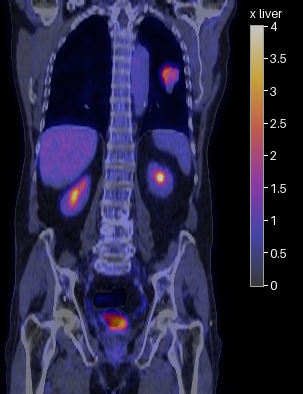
18F-FDG PET/CT, coronal slice; fused image.
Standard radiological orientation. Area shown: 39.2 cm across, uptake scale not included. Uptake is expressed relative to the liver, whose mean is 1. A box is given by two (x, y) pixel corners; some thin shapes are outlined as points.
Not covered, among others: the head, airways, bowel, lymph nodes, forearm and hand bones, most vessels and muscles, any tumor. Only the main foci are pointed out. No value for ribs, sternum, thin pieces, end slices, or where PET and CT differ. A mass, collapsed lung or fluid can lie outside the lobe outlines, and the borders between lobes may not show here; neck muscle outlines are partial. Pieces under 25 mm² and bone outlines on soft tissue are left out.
The plane lies in the back part of the trunk.
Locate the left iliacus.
At (156, 250)-(174, 268).
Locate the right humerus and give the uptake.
At (31, 0)-(58, 15); mean uptake 0.1 times the liver's.
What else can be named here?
Liver: (40, 125)-(97, 190); here 1.1 times the whole liver's mean
Right ribs: outline (94, 6) (97, 6) (98, 9) (102, 9) (102, 12) (95, 12) (94, 15) (88, 15) (87, 18) (84, 18) (83, 21) (76, 24) (71, 30) (73, 22) (75, 22) (76, 19) (79, 19) (83, 13) (86, 13) (87, 9) (93, 9) and (109, 22)-(111, 27) and (59, 38)-(64, 46) and (50, 53)-(54, 62) and (47, 66)-(51, 74) and (45, 78)-(50, 83) and (45, 88)-(49, 96) and (43, 103)-(47, 112) and (40, 119)-(43, 130) and (36, 144)-(39, 155) and (32, 172)-(35, 180)
Right upper lobe: (53, 16)-(110, 74); mean uptake 0.2 times the liver's
Right psoas: (81, 184)-(99, 246); mean uptake 0.3 times the liver's
Right femur: (21, 316)-(68, 393); mean uptake 0.2 times the liver's
Left scapula: outline (175, 3) (196, 3) (199, 12) (203, 13) (204, 16) (208, 16) (205, 21) (201, 22) (198, 34) (199, 58) (201, 63) (200, 80) (202, 93) (197, 105) (196, 100) (200, 96) (200, 63) (198, 55) (197, 34) (188, 21) (183, 21) (182, 18) (178, 18) (175, 12); mean uptake 0.3 times the liver's
Aorta: (131, 44)-(149, 115); mean uptake 0.8 times the liver's
Left psoas: (135, 188)-(151, 255); mean uptake 0.3 times the liver's
Left femur: (158, 313)-(202, 393); mean uptake 0.2 times the liver's
Left kidney: (147, 163)-(172, 196); mean uptake 1.8 times the liver's
Right clavicle: (73, 0)-(83, 5)
Left upper lobe: (139, 19)-(182, 62); mean uptake 0.2 times the liver's
Left ilium, acetabulum and ischium: outline (180, 231) (188, 231) (194, 243) (188, 243) (185, 247) (185, 252) (180, 256) (174, 275) (173, 293) (176, 315) (169, 322) (163, 337) (158, 341) (149, 365) (146, 365) (145, 368) (139, 368) (134, 360) (137, 353) (142, 349) (156, 296) (152, 278) (156, 272) (164, 272) (165, 269) (168, 269) (176, 259) (180, 243); mean uptake 0.3 times the liver's
Right deep back muscles: (103, 0)-(110, 2)
Left clavicle: (167, 0)-(179, 5)
Left deep back muscles: (134, 0)-(140, 2)
Left ribs: (150, 9)-(162, 18) and (136, 16)-(141, 24) and (172, 28)-(179, 37) and (133, 34)-(135, 37) and (181, 44)-(185, 49) and (183, 56)-(188, 62) and (184, 69)-(189, 74) and (186, 81)-(190, 90) and (188, 97)-(191, 108) and (189, 119)-(192, 130) and (191, 144)-(194, 152) and (194, 175)-(197, 183)
Spleen: (151, 128)-(190, 174); mean uptake 0.8 times the liver's
Right scapula: (41, 6)-(57, 24) and (29, 81)-(34, 99) and (67, 0)-(74, 8); mean uptake 0.3 times the liver's
Left gluteus medius: (183, 244)-(207, 315); mean uptake 0.4 times the liver's
Right gluteus minimus: (36, 269)-(54, 315); mean uptake 0.3 times the liver's
Right lower lobe: (45, 59)-(110, 133); mean uptake 0.2 times the liver's
Right kidney: (60, 178)-(90, 215); mean uptake 1.7 times the liver's
Right iliacus: (60, 253)-(72, 268)
Right ilium, acetabulum and ischium: outline (45, 228) (50, 228) (53, 231) (51, 252) (55, 265) (59, 266) (60, 269) (69, 269) (70, 272) (73, 272) (74, 284) (72, 293) (83, 322) (88, 346) (97, 356) (97, 362) (94, 365) (85, 365) (78, 347) (75, 346) (72, 338) (65, 334) (61, 322) (55, 318) (53, 310) (56, 281) (51, 263) (45, 252) (45, 244) (39, 237) (41, 231) (44, 231); mean uptake 0.2 times the liver's
Vertebrae (parts of 17 levels): (111, 0)-(130, 8) and (126, 3)-(146, 18) and (100, 6)-(119, 18) and (112, 19)-(133, 33) and (113, 34)-(132, 46) and (113, 47)-(130, 58) and (112, 59)-(130, 71) and (112, 72)-(129, 87) and (111, 88)-(129, 99) and (111, 100)-(130, 115) and (110, 116)-(131, 130) and (108, 131)-(133, 146) and (105, 147)-(134, 165) and (104, 166)-(133, 183) and (102, 184)-(132, 202) and (101, 203)-(128, 224) and (100, 222)-(132, 243) and (93, 241)-(134, 259); mean uptake 0.6 times the liver's
Left humerus: (197, 0)-(226, 18); mean uptake 0.2 times the liver's
Left lower lobe: (142, 50)-(188, 133); mean uptake 0.3 times the liver's
Right gluteus medius: (19, 244)-(44, 318); mean uptake 0.3 times the liver's
Sacrum: (95, 256)-(130, 274); mean uptake 0.6 times the liver's
Left gluteus minimus: (173, 266)-(187, 315)
On PET there is increased uptake at (155, 172)-(164, 183), in or next to the left kidney (peak above 4 times the liver's mean, the top of the scale). Increased uptake in or close to the right kidney lies at (70, 181)-(83, 205); peak uptake 3.7 times the liver's mean.
A focus of increased uptake lies in the left lung field, in or next to the left lower lobe, at (161, 66)-(177, 83); peak uptake 2.6 times the liver's mean.
There is increased uptake at (106, 316)-(125, 327) (peak uptake 3.1 times the liver's mean).